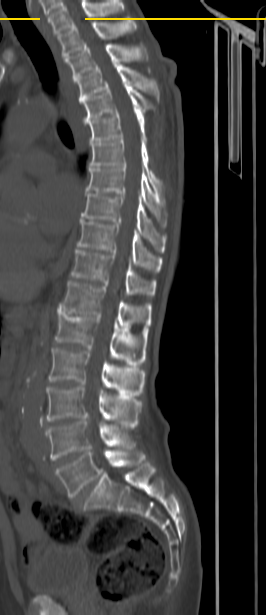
Sagittal CT along the spine; the yellow line, broken over the vertebra, marks the level of the next picture.
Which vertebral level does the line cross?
The line runs through the body of T1.
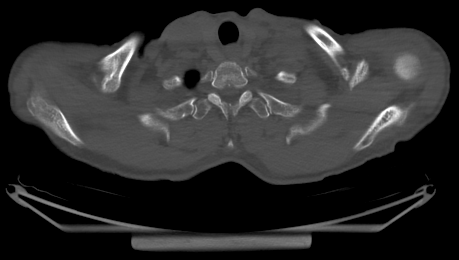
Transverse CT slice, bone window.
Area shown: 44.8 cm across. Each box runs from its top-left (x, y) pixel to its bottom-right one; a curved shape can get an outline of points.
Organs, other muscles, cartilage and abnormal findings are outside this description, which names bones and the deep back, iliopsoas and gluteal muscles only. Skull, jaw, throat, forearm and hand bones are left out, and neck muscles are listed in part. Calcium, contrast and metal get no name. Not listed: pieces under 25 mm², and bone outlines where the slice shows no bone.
On this slice:
- T1 vertebra: (211, 63) to (247, 87) and (210, 99) to (227, 117) and (231, 98) to (247, 115)
- Part of T2: (240, 91) to (268, 117) and (193, 94) to (219, 119)
- Left 1st rib: (275, 71) to (294, 83)
- Left 2nd rib: (257, 90) to (302, 116)
- Right 1st rib: (164, 76) to (182, 89) and (202, 74) to (208, 79)
- Right 2nd rib: (161, 98) to (195, 119)
- Left clavicle: outline (306, 25) (319, 27) (344, 50) (337, 60) (341, 67) (349, 70) (347, 79) (306, 30)
- Right clavicle: (93, 39) to (136, 92)
- Left humerus: (391, 51) to (422, 85)
- Left scapula: outline (409, 102) (413, 106) (400, 124) (384, 129) (366, 146) (353, 149) (382, 110) and (347, 57) to (380, 88) and outline (322, 105) (328, 106) (325, 119) (321, 124) (308, 133) (290, 136) (290, 130) (294, 125) (304, 126) (309, 123) (316, 116) (316, 109)
- Right scapula: (28, 65) to (80, 143) and (141, 115) to (167, 132) and (84, 71) to (99, 91)
- Left deep back muscles: (236, 111) to (264, 145)
- Right deep back muscles: (197, 111) to (224, 143)